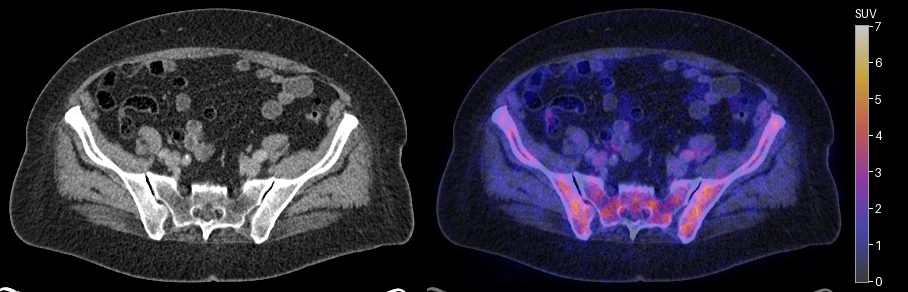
FDG PET/CT, axial view; CT on the left, PET fused with CT on the right.
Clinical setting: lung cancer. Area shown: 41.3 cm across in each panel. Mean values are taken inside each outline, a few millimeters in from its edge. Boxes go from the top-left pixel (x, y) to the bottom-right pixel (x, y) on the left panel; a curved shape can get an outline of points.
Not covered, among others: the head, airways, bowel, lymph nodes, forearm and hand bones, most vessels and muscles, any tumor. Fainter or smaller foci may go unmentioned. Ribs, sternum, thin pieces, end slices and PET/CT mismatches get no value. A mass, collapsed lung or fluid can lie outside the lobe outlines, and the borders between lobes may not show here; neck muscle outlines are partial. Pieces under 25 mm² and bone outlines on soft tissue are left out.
Pelvis.
Left iliac artery: (256, 150) to (267, 160). Right iliac artery: (159, 150) to (167, 158). Left iliac vein at (242, 158) to (261, 173). The right iliac vein is at (165, 153) to (178, 166). Left paraspinal muscles, (214, 231) to (239, 246), mean SUV 0.5. Right paraspinal muscles (176, 228) to (199, 243): mean SUV 0.8. The left gluteus maximus is at (279, 211) to (336, 235), mean SUV 0.6. Right gluteus maximus (74, 204) to (141, 233): mean SUV 0.8. Left gluteus medius (288, 141) to (370, 213): mean SUV 1.0. The right gluteus medius is at (54, 138) to (135, 210), mean SUV 1.1. The left gluteus minimus is at (329, 134) to (355, 170). Right gluteus minimus: outline (68, 130) (76, 133) (88, 157) (108, 172) (86, 166) (80, 160). Left iliopsoas muscle, (263, 121) to (339, 177), mean SUV 1.4. Right iliopsoas muscle, (92, 128) to (162, 170), mean SUV 1.2. The left iliac bone is at outline (346, 114) (354, 115) (357, 125) (349, 132) (337, 160) (326, 171) (310, 177) (298, 187) (275, 218) (268, 237) (256, 243) (252, 237) (253, 216) (275, 180) (298, 177) (322, 160), mean SUV 3.1. Right iliac bone outline (74, 106) (79, 107) (94, 142) (104, 155) (124, 170) (145, 175) (149, 191) (165, 212) (163, 232) (157, 240) (144, 229) (137, 204) (123, 180) (113, 169) (88, 156) (77, 130) (64, 119) (66, 112): mean SUV 2.9. Sacrum (147, 175) to (271, 238): mean SUV 2.7.